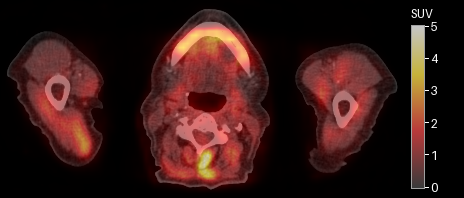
[18F]FDG PET/CT, transverse slice; PET fused with CT.
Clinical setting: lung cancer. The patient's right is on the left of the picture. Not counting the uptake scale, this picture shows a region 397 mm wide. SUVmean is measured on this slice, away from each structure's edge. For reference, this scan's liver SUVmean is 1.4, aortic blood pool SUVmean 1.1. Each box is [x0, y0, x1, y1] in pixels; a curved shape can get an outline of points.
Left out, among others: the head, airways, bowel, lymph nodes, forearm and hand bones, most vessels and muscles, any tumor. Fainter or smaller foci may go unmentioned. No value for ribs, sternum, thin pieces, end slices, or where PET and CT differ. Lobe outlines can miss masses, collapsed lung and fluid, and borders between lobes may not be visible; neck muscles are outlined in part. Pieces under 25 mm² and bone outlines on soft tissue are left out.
Level of the middle cervical spine.
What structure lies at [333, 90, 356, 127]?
Left humerus, mean SUV 0.9.
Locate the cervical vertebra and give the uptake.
Outline 203,113 213,117 217,130 221,131 225,125 228,132 222,131 224,143 211,144 199,155 196,145 183,138 177,127 183,126 180,121 183,117 187,117 186,124 192,125 194,119; mean SUV 1.4.
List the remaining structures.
Right humerus: [45, 74, 69, 110]; mean SUV 0.9
Focal uptake at the level of the middle of the neck, near the midline, next to the spine, at [197, 150, 214, 178]: SUV up to 4.6 here. An area of increased uptake lies at the level of the middle of the neck, over 4 cm in front of the spine, near the midline, covering [177, 30, 246, 58]; SUV up to 3.3 here. There is a focus of increased uptake in the right arm or shoulder (SUV up to 3.0 here), at [77, 129, 87, 150].